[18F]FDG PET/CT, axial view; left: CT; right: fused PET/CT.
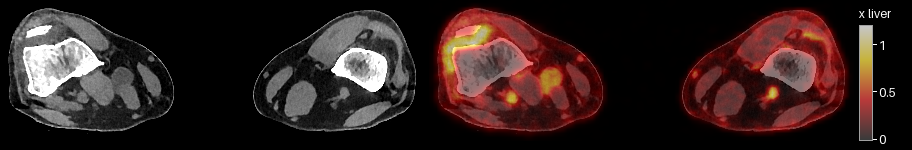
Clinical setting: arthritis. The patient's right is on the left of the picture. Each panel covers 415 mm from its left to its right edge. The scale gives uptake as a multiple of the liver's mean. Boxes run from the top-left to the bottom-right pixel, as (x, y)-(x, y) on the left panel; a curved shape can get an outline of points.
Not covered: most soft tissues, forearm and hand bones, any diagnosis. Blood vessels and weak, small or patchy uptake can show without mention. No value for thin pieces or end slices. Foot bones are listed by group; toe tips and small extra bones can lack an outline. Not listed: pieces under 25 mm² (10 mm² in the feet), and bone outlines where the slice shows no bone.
Thighs.
Left femur (333, 46)-(387, 91): mean uptake 0.1 times the liver's. The right femur is at (23, 36)-(103, 96), mean uptake 0.1 times the liver's. Right patella at (23, 20)-(49, 36).
Focal uptake in the right thigh, next to the right femur, at (16, 26)-(60, 70): peak above 1.2 times the liver's mean, the top of the scale. Blood vessels and other physiologic uptake can look like this, as can disease.